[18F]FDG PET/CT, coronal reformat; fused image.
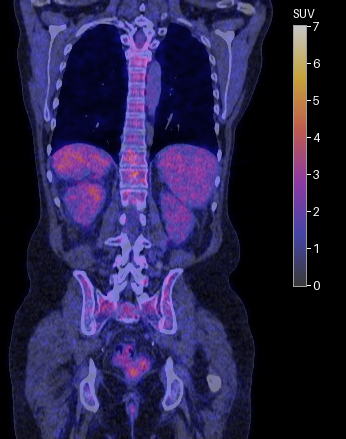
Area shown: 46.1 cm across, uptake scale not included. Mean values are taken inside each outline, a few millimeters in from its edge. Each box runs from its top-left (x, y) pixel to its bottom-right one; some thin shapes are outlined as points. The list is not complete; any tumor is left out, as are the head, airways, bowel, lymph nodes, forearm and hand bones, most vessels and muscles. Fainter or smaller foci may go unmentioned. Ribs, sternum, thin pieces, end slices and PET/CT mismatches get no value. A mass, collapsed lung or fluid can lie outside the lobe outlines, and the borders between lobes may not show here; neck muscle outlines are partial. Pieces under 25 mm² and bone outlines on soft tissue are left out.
The plane lies in the back part of the trunk.
[{"structure": "left kidney", "location": "(160, 191) to (195, 243)", "uptake": "SUVmean 2.1, below the liver"}, {"structure": "right kidney", "location": "(64, 182) to (105, 224)", "uptake": "SUVmean 2.4, similar to the liver"}, {"structure": "liver", "location": "(52, 143) to (109, 177)", "uptake": "SUVmean 2.7"}, {"structure": "left lower lobe", "location": "(149, 43) to (216, 158)", "uptake": "SUVmean 0.5, well below the liver"}, {"structure": "right lower lobe", "location": "(51, 41) to (126, 160)", "uptake": "SUVmean 0.5, well below the liver"}, {"structure": "left upper lobe", "location": "(163, 24) to (209, 70)", "uptake": "SUVmean 0.6, well below the liver"}, {"structure": "right upper lobe", "location": "(67, 24) to (120, 68)", "uptake": "SUVmean 0.6, well below the liver"}, {"structure": "spleen", "location": "(157, 144) to (214, 207)", "uptake": "SUVmean 2.3, similar to the liver"}, {"structure": "aorta", "location": "(146, 62) to (160, 115)", "uptake": "SUVmean 1.6, below the liver"}, {"structure": "left deep back muscles", "location": "(145, 0) to (165, 22)", "uptake": "SUVmean 1.0"}, {"structure": "right deep back muscles", "location": "(119, 0) to (138, 22)", "uptake": "SUVmean 1.0"}, {"structure": "left gluteus maximus", "location": "(200, 310) to (232, 382) and (201, 396) to (228, 438)", "uptake": "SUVmean 0.8"}, {"structure": "right gluteus maximus", "location": "(27, 311) to (69, 438)", "uptake": "SUVmean 0.8"}, {"structure": "left gluteus medius", "location": "(173, 278) to (197, 346) and (211, 362) to (214, 367)", "uptake": "SUVmean 0.9"}, {"structure": "right gluteus medius", "location": "(62, 278) to (81, 340)", "uptake": "SUVmean 0.9"}, {"structure": "left psoas", "location": "(149, 199) to (166, 245)", "uptake": "SUVmean 1.1"}, {"structure": "right psoas", "location": "(101, 199) to (116, 235)"}, {"structure": "left ilium", "location": "(160, 268) to (181, 333)", "uptake": "SUVmean 2.1"}, {"structure": "left hip bone", "location": "(162, 358) to (181, 410)", "uptake": "SUVmean 1.3"}, {"structure": "right ilium", "location": "(73, 270) to (94, 335)", "uptake": "SUVmean 1.8"}, {"structure": "right hip bone", "location": "(79, 360) to (97, 412)", "uptake": "SUVmean 1.4"}, {"structure": "sacrum", "location": "(93, 289) to (138, 331) and (137, 291) to (160, 329)", "uptake": "SUVmean 2.1"}, {"structure": "left clavicle", "location": "(218, 0) to (232, 7)"}, {"structure": "right clavicle", "location": "(55, 0) to (60, 1)"}, {"structure": "left femur", "location": "(207, 375) to (220, 391)"}, {"structure": "left scapula", "location": "outline (216, 30) (221, 30) (222, 32) (232, 30) (233, 32) (233, 37) (230, 41) (230, 70) (225, 96) (224, 117) (222, 117) (222, 113) (228, 78) (229, 51) (226, 41) (215, 33) and (237, 2) to (253, 14)", "uptake": "SUVmean 0.8"}, {"structure": "right scapula", "location": "outline (49, 24) (64, 24) (65, 27) (64, 29) (59, 31) (51, 41) (48, 62) (48, 91) (46, 99) (48, 119) (46, 121) (44, 117) (44, 107) (48, 87) (47, 66) (49, 45) (51, 40) (51, 36) (49, 33) and (32, 0) to (48, 7)", "uptake": "SUVmean 0.9"}, {"structure": "vertebrae (parts of 17 levels)", "location": "(139, 4) to (144, 10) and (161, 13) to (165, 20) and (135, 15) to (152, 27) and (120, 19) to (136, 35) and (143, 26) to (155, 38) and (128, 34) to (150, 53) and (128, 54) to (147, 70) and (128, 69) to (144, 85) and (126, 84) to (143, 98) and (125, 99) to (144, 115) and (123, 116) to (144, 130) and (121, 131) to (145, 147) and (120, 148) to (146, 166) and (119, 169) to (147, 187) and (121, 189) to (146, 207) and (119, 214) to (124, 224) and (139, 214) to (145, 224) and (104, 233) to (130, 264) and (132, 235) to (150, 264) and (113, 255) to (147, 282) and (156, 263) to (161, 267) and (109, 274) to (125, 294) and (131, 276) to (147, 294)", "uptake": "SUVmean 2.3"}, {"structure": "right ribs", "location": "outline (100, 19) (114, 19) (115, 21) (118, 21) (119, 25) (116, 23) (95, 23) (94, 25) (87, 27) (76, 37) (78, 30) (84, 24) (94, 23) and (120, 34) to (128, 44) and (64, 45) to (71, 53) and (125, 51) to (128, 57) and (60, 62) to (65, 72) and (57, 79) to (61, 89) and (53, 98) to (58, 108) and (51, 118) to (55, 130) and (48, 144) to (50, 153) and (46, 171) to (51, 181) and (54, 197) to (59, 205)"}, {"structure": "left ribs", "location": "(182, 21) to (188, 23) and (157, 28) to (165, 35) and (201, 36) to (209, 48) and (151, 41) to (158, 48) and (149, 53) to (150, 59) and (209, 54) to (214, 65) and (211, 73) to (216, 82) and (213, 90) to (217, 98) and (214, 105) to (217, 113) and (215, 124) to (217, 132) and (217, 148) to (220, 160) and (215, 176) to (218, 185) and (212, 203) to (216, 209)"}]